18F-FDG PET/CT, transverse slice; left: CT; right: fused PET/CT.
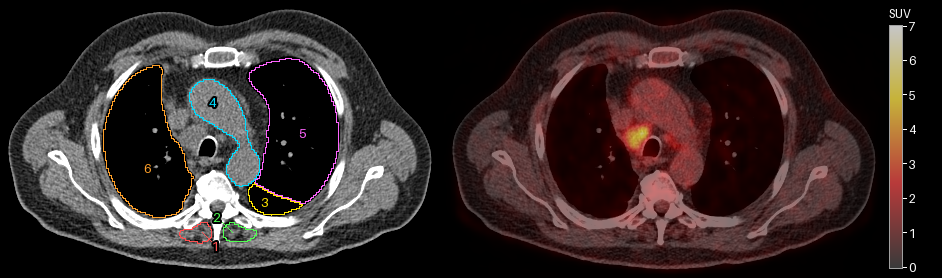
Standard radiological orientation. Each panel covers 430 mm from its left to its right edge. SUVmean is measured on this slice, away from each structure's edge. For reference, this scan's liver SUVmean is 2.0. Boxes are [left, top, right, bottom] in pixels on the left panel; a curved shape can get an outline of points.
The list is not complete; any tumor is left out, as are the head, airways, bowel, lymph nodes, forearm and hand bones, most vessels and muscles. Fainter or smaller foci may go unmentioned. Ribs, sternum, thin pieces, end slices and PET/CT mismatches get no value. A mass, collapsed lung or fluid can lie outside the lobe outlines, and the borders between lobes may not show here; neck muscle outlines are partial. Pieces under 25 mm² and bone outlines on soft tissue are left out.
Chest.
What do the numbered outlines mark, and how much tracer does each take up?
1: right deep back muscles, SUVmean 0.8
2: left deep back muscles, SUVmean 0.8
3: left lower lobe, SUVmean 0.4, well below the liver
4: aorta, SUVmean 1.4, below the liver
5: left upper lobe, SUVmean 0.5, well below the liver
6: right upper lobe, SUVmean 0.5, well below the liver
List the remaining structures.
Left scapula: outline 375,166 382,167 382,174 369,179 360,195 350,205 335,212 325,222 321,233 304,237 306,232 315,228 333,211 352,200 359,193 368,170
Right scapula: outline 52,151 60,151 66,157 74,181 88,195 103,203 123,226 122,228 112,225 104,208 76,187 68,169 50,157 49,153
Sternum: [202, 47, 242, 67]
Vertebrae (parts of two levels): [197, 170, 233, 200] and [199, 202, 211, 215] and [222, 204, 236, 215] and [226, 212, 236, 217] and [235, 216, 250, 226] and [185, 218, 199, 228] and [212, 219, 224, 243]; SUVmean 1.4
Right ribs: [107, 67, 133, 99] and [92, 124, 99, 158] and outline 196,195 201,199 200,206 181,226 138,226 119,213 113,203 115,199 141,218 163,220 190,208
Left ribs: [321, 70, 342, 116] and [325, 164, 342, 199] and outline 236,194 238,203 251,212 280,219 294,218 289,225 255,226 234,205 233,198
Focal uptake in the chest, right of the midline, next to the right upper lobe, at [181, 125, 204, 149]: peak SUV 5.7 in this picture.